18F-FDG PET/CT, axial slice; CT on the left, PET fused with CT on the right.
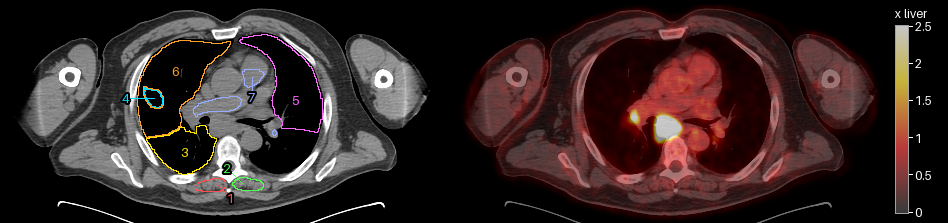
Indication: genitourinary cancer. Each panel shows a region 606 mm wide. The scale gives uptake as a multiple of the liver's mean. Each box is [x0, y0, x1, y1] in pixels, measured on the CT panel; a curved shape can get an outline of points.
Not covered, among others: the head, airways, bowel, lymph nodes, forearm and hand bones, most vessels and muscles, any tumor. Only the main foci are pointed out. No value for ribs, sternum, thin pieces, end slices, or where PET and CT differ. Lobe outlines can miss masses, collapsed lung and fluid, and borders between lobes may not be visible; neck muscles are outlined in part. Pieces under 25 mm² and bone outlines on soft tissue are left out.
Chest.
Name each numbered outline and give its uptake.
1: right deep back muscles, mean uptake 0.5 times the liver's
2: left deep back muscles, mean uptake 0.4 times the liver's
3: right lower lobe, mean uptake 0.3 times the liver's
4: right middle lobe
5: left upper lobe, mean uptake 0.2 times the liver's
6: right upper lobe, mean uptake 0.2 times the liver's
7: pulmonary artery, mean uptake 0.8 times the liver's
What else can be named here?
Left lower lobe: [249, 129, 317, 174]; mean uptake 0.3 times the liver's
Right ventricular outflow tract at its junction with the pulmonary artery: [239, 55, 267, 72]; mean uptake 0.8 times the liver's
Aorta: [211, 68, 239, 94] and [240, 129, 261, 151]; mean uptake 0.9 times the liver's
Left humerus: [374, 69, 392, 87]; mean uptake 0.3 times the liver's
Right humerus: [59, 66, 80, 86]; mean uptake 0.3 times the liver's
Left scapula: [316, 159, 334, 180]
Right scapula: outline 113,153 119,155 130,170 133,178 141,186 136,185 132,181 126,169 119,167 115,163 111,156
Sternum: [212, 27, 238, 38]
Vertebra: [213, 136, 253, 181]; mean uptake 0.8 times the liver's
Right ribs: outline 148,55 141,69 132,108 130,108 130,85 137,67 and outline 137,133 149,147 158,165 153,163 142,150 137,138 and [171, 174, 194, 182]
Left ribs: [284, 38, 315, 65] and [323, 96, 330, 132] and outline 315,152 317,154 314,161 303,173 290,180 278,179 291,174 and [242, 157, 245, 163]
Focal uptake in the chest, near the midline, next to the right lower lobe and the spine, at [207, 114, 235, 142]: peak above 2.5 times the liver's mean, the top of the scale. Focal uptake in the chest, right of the midline, next to the right upper lobe and the pulmonary artery, at [182, 110, 192, 123]: peak above 2.5 times the liver's mean, the top of the scale.